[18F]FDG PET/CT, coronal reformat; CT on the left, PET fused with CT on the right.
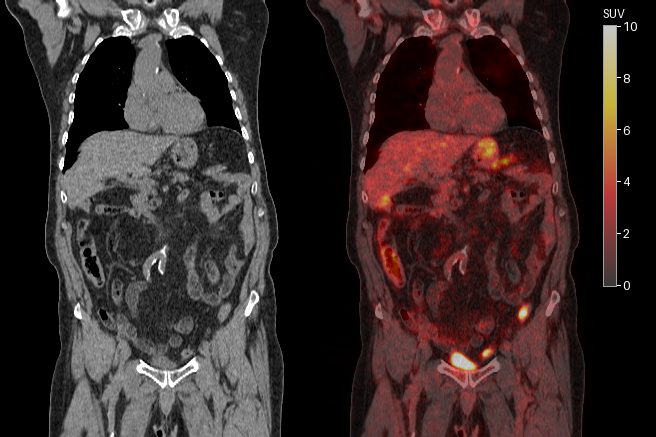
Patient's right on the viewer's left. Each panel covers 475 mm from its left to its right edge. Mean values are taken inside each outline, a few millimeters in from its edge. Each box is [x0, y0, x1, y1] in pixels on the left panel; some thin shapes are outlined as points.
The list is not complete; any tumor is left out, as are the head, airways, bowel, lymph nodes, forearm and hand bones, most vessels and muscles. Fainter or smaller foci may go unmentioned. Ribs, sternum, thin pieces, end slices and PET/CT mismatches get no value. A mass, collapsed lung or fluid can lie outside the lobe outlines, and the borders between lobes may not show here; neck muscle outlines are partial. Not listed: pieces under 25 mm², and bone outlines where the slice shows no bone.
The plane lies in the middle of the trunk.
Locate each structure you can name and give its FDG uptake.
Bladder, [151, 354, 175, 368], peak above the display maximum of SUV 10. Liver, [63, 131, 178, 207], mean SUV 2.9 away from the focus. Lower lobe of the left lung [208, 113, 240, 132]: mean SUV 0.3, well below the liver. Lower lobe of the right lung outline 90,120 105,120 106,122 118,124 123,128 115,128 114,130 105,128 86,136 76,146 75,158 72,164 62,170 65,164 66,143 73,122 89,122: mean SUV 0.5, well below the liver. Middle lobe of the right lung, [73, 90, 126, 127], mean SUV 0.5, well below the liver. The upper lobe of the left lung is at [166, 36, 233, 119], mean SUV 0.7, well below the liver. The upper lobe of the right lung is at [74, 38, 134, 97], mean SUV 0.5, well below the liver. Pancreas, [137, 184, 160, 209] and [171, 171, 188, 183], mean SUV 2.1, below the liver. The stomach with its contents is at [171, 137, 197, 166], mean SUV 4.5; in or next to it: SUV up to 7.1 here. Heart muscle outline 171,92 188,92 200,101 204,113 200,127 190,132 166,132 160,127 156,114 170,128 188,128 198,119 199,113 195,103 186,97 170,98 168,96: mean SUV 1.8, below the liver. The right atrium is at [124, 86, 155, 130], mean SUV 1.6, below the liver. Left ventricle, [156, 98, 198, 127], mean SUV 1.9, below the liver. Aorta [134, 45, 162, 102] and [160, 248, 165, 254]: mean SUV 1.7, below the liver. Left common iliac artery at [158, 255, 165, 273]. Left external iliac or femoral artery: [202, 339, 209, 348]. Right common iliac artery [142, 253, 159, 278]: mean SUV 2.0, below the liver. Right external iliac or femoral artery at [118, 339, 125, 348]. Left external iliac or femoral vein: [199, 345, 209, 357]. Right external iliac or femoral vein [118, 345, 130, 376]: mean SUV 1.2, below the liver. Portal or splenic vein, [117, 174, 153, 185] and [171, 178, 175, 183], mean SUV 1.8, below the liver. Pulmonary artery [157, 69, 172, 89]: mean SUV 1.7, below the liver. Left iliopsoas muscle [211, 302, 245, 382]: mean SUV 1.3. Right iliopsoas muscle [83, 321, 115, 380]: mean SUV 1.1. The left pubis is at [168, 358, 197, 387], mean SUV 1.6. Left iliac bone, [245, 291, 258, 314], mean SUV 1.4. Right pubis [137, 360, 165, 387]: mean SUV 2.4. Right iliac bone at [74, 304, 80, 318]. Left clavicle, [164, 9, 177, 27], mean SUV 2.4. The right clavicle is at [122, 9, 140, 29], mean SUV 2.3. Right humerus: [55, 0, 69, 16]. The sternum is at [159, 19, 173, 35] and [141, 21, 143, 27]. Right ribs: [112, 26, 123, 37] and [95, 38, 102, 46] and [82, 54, 88, 63] and [72, 73, 78, 83] and [69, 94, 73, 102] and [68, 113, 73, 123] and [62, 133, 67, 143] and [60, 158, 64, 170] and [60, 191, 65, 202]. Left ribs at [184, 28, 192, 35] and [201, 39, 207, 46] and [215, 56, 221, 65] and [225, 71, 231, 82] and [229, 90, 234, 100] and [234, 109, 240, 119] and [241, 128, 247, 140] and [248, 152, 252, 162] and [251, 182, 256, 192].
Focal uptake in the lower chest or upper abdomen, left of the midline, at [202, 158, 209, 164]: SUV up to 7.6 here. There is a focus of increased uptake at the edge of the liver (SUV up to 6.4 here), at [77, 195, 87, 205].
Further areas of uptake in the abdomen or pelvis: [216, 306, 225, 320], [181, 349, 190, 355], [89, 253, 95, 262], [92, 264, 97, 271] and [81, 249, 83, 256]; brightest of these: peak above the display maximum of SUV 10.